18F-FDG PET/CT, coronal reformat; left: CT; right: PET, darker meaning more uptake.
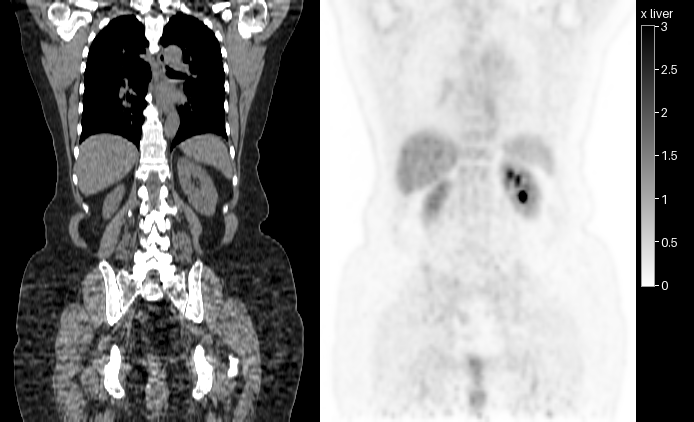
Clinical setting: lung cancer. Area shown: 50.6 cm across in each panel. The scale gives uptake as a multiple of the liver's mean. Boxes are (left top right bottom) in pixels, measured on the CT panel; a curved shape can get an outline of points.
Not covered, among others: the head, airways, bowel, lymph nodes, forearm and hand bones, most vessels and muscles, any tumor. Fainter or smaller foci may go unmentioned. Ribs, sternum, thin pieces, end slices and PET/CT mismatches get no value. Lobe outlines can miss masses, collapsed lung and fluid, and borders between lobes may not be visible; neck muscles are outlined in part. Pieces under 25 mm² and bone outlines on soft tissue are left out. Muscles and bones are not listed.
The plane lies in the back part of the trunk.
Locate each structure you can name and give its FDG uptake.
Outlined structures:
Left kidney: (177 156 217 215); mean uptake 1.3 times the liver's
Right kidney: (103 184 124 218); mean uptake 1.3 times the liver's
Liver: (78 134 137 196); mean uptake on this slice 1.1 times the whole liver's mean
Left lower lobe: (172 84 226 146); mean uptake 0.3 times the liver's
Right lower lobe: (81 63 150 146); mean uptake 0.3 times the liver's
Left upper lobe: (160 13 224 90); mean uptake 0.2 times the liver's
Right upper lobe: (85 16 147 83); mean uptake 0.2 times the liver's
Spleen: (180 134 231 177); mean uptake 0.7 times the liver's
Left atrium: (160 88 168 99)
Aorta: (164 109 180 137) and (165 47 181 62); mean uptake 0.7 times the liver's
Pulmonary artery: (174 63 187 71)
Increased uptake in or close to the left kidney lies at (187 172 200 187) and (197 191 206 202); highest among them: peak above 3 times the liver's mean, the top of the scale.